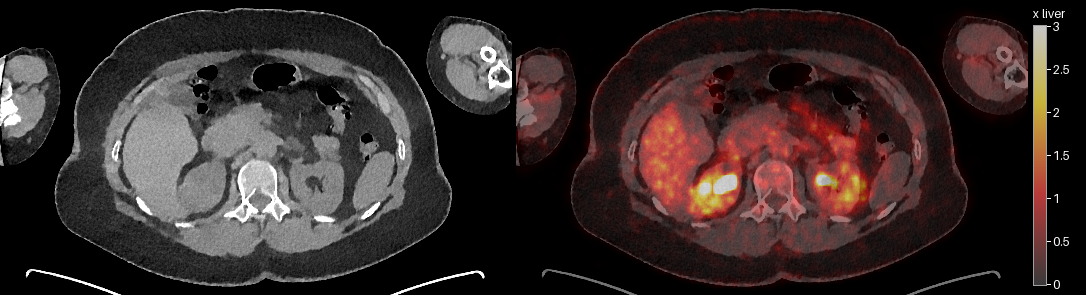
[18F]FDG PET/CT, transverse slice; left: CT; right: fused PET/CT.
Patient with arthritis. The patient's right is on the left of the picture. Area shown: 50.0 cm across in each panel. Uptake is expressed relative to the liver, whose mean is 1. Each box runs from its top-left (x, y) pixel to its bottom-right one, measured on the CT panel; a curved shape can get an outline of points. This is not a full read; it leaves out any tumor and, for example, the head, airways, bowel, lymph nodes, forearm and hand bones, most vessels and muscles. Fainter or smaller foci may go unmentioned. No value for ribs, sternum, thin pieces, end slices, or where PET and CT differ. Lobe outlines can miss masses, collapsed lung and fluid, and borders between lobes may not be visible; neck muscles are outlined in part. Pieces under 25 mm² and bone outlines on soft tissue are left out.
Abdominal level.
[{"structure": "gallbladder", "location": "(167, 83) to (194, 112)", "uptake": "mean uptake 0.4 times the liver's"}, {"structure": "left kidney", "location": "(290, 161) to (344, 212)"}, {"structure": "right kidney", "location": "(176, 161) to (225, 212)"}, {"structure": "liver", "location": "(123, 87) to (197, 220)", "uptake": "mean uptake on this slice 1.0 times the whole liver's mean"}, {"structure": "pancreas", "location": "(222, 104) to (261, 131)", "uptake": "mean uptake 0.5 times the liver's"}, {"structure": "spleen", "location": "(353, 152) to (393, 207)"}, {"structure": "stomach", "location": "(250, 61) to (301, 91)", "uptake": "mean uptake 0.1 times the liver's"}, {"structure": "aorta", "location": "(253, 133) to (275, 157)", "uptake": "mean uptake 0.8 times the liver's"}, {"structure": "inferior vena cava", "location": "(216, 130) to (246, 155)", "uptake": "mean uptake 0.7 times the liver's"}, {"structure": "left deep back muscles", "location": "(269, 216) to (333, 250)", "uptake": "mean uptake 0.2 times the liver's"}, {"structure": "right deep back muscles", "location": "(186, 220) to (256, 253)", "uptake": "mean uptake 0.2 times the liver's"}, {"structure": "left psoas", "location": "(281, 177) to (285, 193)"}, {"structure": "right psoas", "location": "(231, 183) to (236, 203)"}, {"structure": "right humerus", "location": "(6, 116) to (19, 126)"}, {"structure": "vertebra", "location": "(224, 161) to (294, 220)", "uptake": "mean uptake 0.7 times the liver's"}, {"structure": "right ribs", "location": "(112, 142) to (120, 161) and (137, 197) to (153, 215) and (177, 222) to (193, 227)"}, {"structure": "left ribs", "location": "(398, 140) to (404, 159) and (361, 204) to (379, 218) and (314, 216) to (333, 221)"}]
Increased uptake in or close to the left kidney lies at (300, 174) to (320, 187), (329, 192) to (334, 199) and (337, 176) to (341, 185); highest among them: peak above 3 times the liver's mean, the top of the scale. Increased uptake in or close to the right kidney lies at (180, 178) to (195, 204) and (193, 174) to (220, 206); highest among them: peak above 3 times the liver's mean, the top of the scale.